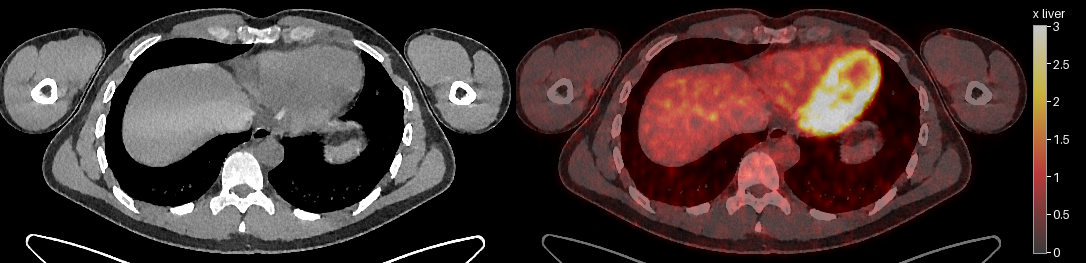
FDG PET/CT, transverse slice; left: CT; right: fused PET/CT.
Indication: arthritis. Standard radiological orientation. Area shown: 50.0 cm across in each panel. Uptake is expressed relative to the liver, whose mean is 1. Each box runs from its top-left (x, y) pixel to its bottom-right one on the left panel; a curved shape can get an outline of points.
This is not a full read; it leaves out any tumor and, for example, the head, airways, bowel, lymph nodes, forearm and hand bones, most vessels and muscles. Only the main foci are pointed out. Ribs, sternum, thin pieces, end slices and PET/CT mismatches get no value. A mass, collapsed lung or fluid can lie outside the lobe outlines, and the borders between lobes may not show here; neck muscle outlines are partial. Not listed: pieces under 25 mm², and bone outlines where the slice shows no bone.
Level of the lung bases and upper abdomen.
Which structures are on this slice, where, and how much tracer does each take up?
Anatomy and uptake:
- Liver: (121, 62) to (260, 167); here 1.0 times the whole liver's mean
- Left lower lobe: (269, 105) to (404, 213); mean uptake 0.3 times the liver's
- Right lower lobe: outline (132, 76) (137, 78) (123, 100) (117, 139) (123, 155) (138, 168) (149, 171) (171, 168) (212, 140) (249, 131) (246, 141) (239, 142) (226, 153) (214, 181) (197, 198) (177, 205) (152, 204) (127, 195) (116, 181) (104, 150) (104, 128) (115, 88) (124, 77); mean uptake 0.3 times the liver's
- Right middle lobe: (126, 37) to (249, 76); mean uptake 0.2 times the liver's
- Left upper lobe: (358, 51) to (403, 110); mean uptake 0.2 times the liver's
- Spleen: (322, 142) to (366, 164)
- Stomach: (322, 125) to (332, 141)
- Myocardium: (291, 51) to (364, 128); above 3 times the liver's mean, the top of the scale
- Left ventricle: (320, 57) to (356, 99); mean uptake 1.7 times the liver's
- Right ventricle: (255, 46) to (333, 100); mean uptake 1.0 times the liver's
- Aorta: (258, 137) to (283, 165); mean uptake 0.7 times the liver's
- Inferior vena cava: (216, 110) to (252, 132); mean uptake 0.7 times the liver's
- Left deep back muscles: (248, 208) to (311, 237); mean uptake 0.2 times the liver's
- Right deep back muscles: (180, 206) to (237, 236); mean uptake 0.2 times the liver's
- Left humerus: (450, 80) to (476, 104); mean uptake 0.2 times the liver's
- Right humerus: (30, 77) to (56, 102); mean uptake 0.2 times the liver's
- Sternum: (244, 28) to (274, 42)
- Vertebra: (221, 151) to (263, 187) and (212, 193) to (272, 213); mean uptake 0.8 times the liver's
- Right ribs: (129, 37) to (159, 59) and (104, 81) to (114, 102) and (95, 115) to (105, 137) and (98, 148) to (106, 173) and (114, 186) to (137, 213) and (169, 203) to (193, 214)
- Left ribs: (354, 40) to (382, 60) and (403, 88) to (411, 110) and (403, 124) to (411, 145) and (391, 154) to (400, 177) and (352, 188) to (379, 214) and (294, 209) to (321, 220)